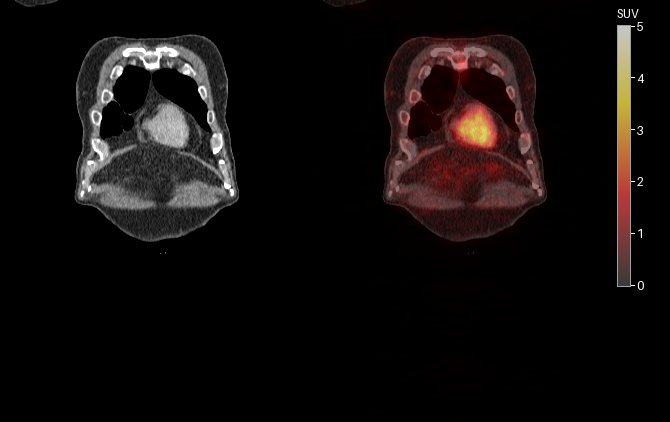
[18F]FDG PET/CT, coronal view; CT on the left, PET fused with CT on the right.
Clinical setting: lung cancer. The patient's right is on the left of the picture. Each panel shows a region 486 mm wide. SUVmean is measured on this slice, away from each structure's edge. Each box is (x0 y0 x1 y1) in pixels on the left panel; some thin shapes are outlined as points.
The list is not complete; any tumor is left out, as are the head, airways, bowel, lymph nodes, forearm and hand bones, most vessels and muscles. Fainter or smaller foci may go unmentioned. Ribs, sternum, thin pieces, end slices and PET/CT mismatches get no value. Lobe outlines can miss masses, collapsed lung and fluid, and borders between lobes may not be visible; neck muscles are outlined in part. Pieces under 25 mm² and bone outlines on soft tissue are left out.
The plane lies in the front part of the trunk.
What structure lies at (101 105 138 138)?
Right middle lobe, SUVmean 0.3.
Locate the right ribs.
At (112 69 114 74) and (102 90 108 100) and (92 113 101 123) and (92 141 95 149).
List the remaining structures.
Left upper lobe: (153 71 208 130); SUVmean 0.3
Right upper lobe: (104 68 148 110); SUVmean 0.3
Sternum: (141 49 159 68)
Left ribs: (198 86 205 97) and (206 113 213 123)
Right ventricle: (148 105 187 147); SUVmean 2.9